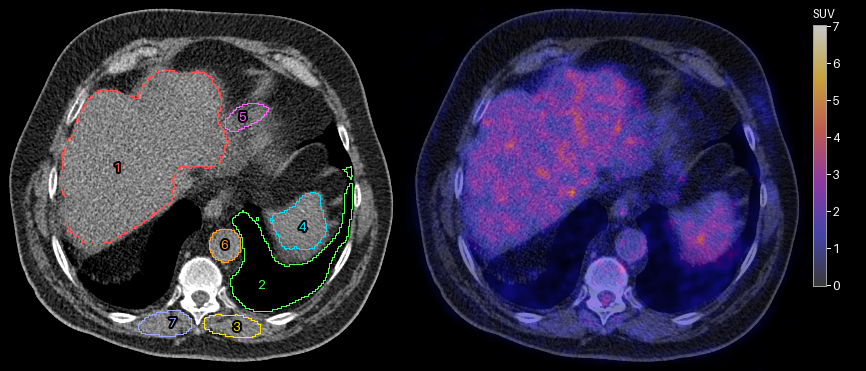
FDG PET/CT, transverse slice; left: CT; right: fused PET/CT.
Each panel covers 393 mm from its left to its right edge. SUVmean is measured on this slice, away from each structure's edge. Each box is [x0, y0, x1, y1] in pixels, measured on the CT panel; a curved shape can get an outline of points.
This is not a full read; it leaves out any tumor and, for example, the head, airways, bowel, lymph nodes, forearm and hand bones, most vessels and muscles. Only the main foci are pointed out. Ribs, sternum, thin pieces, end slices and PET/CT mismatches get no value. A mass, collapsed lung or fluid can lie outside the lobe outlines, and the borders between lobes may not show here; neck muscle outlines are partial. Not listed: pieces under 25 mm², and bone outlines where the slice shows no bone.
Lower chest and upper abdomen.
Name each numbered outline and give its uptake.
1: liver, SUVmean 2.3
2: left lower lobe, SUVmean 0.8, well below the liver
3: left deep back muscles, SUVmean 1.0
4: spleen
5: right ventricle
6: aorta, SUVmean 1.6, below the liver
7: right deep back muscles, SUVmean 1.0
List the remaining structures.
Right lower lobe: outline 181,201 197,207 200,226 181,241 171,279 157,299 140,308 127,308 105,302 85,285 79,274 104,284 120,283 137,274 141,269 139,266 147,259 148,247 155,248 153,232 159,221; SUVmean 0.7, well below the liver
Left upper lobe: [316, 124, 349, 168]
Myocardium: [244, 118, 281, 160]
Inferior vena cava: [173, 167, 194, 194]; SUVmean 2.1, similar to the liver
Vertebrae (parts of two levels): [179, 258, 221, 305] and [181, 304, 218, 323]
Right ribs: [67, 100, 83, 122] and [48, 169, 55, 199] and [53, 238, 74, 282] and [168, 287, 181, 304] and [110, 314, 135, 322]
Left ribs: [338, 127, 348, 151] and [353, 184, 360, 206] and [330, 244, 349, 280] and [218, 289, 232, 306] and [265, 314, 292, 323]